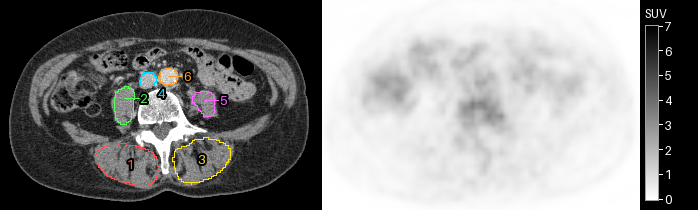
FDG PET/CT, axial slice; left: CT; right: PET, darker meaning more uptake.
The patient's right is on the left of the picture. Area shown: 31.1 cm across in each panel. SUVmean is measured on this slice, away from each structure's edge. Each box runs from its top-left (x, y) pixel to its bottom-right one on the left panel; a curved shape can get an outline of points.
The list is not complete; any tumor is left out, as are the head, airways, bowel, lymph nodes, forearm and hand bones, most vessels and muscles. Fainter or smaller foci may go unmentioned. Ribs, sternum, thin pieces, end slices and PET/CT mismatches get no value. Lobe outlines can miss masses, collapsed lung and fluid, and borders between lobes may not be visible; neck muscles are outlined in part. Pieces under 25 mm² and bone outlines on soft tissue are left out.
Abdominal level.
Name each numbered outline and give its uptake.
1: right deep back muscles, SUVmean about 0.6
2: right psoas, SUVmean about 0.8
3: left deep back muscles, SUVmean about 0.6
4: inferior vena cava
5: left psoas, SUVmean about 0.7
6: aorta, SUVmean about 1.8
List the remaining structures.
Vertebra: outline (155, 89) (171, 92) (186, 121) (206, 131) (195, 131) (190, 135) (183, 133) (182, 138) (171, 140) (166, 159) (168, 172) (165, 173) (157, 146) (144, 141) (141, 134) (150, 131) (158, 140) (163, 140) (178, 123) (140, 124) (138, 121) (141, 99); SUVmean about 2.5